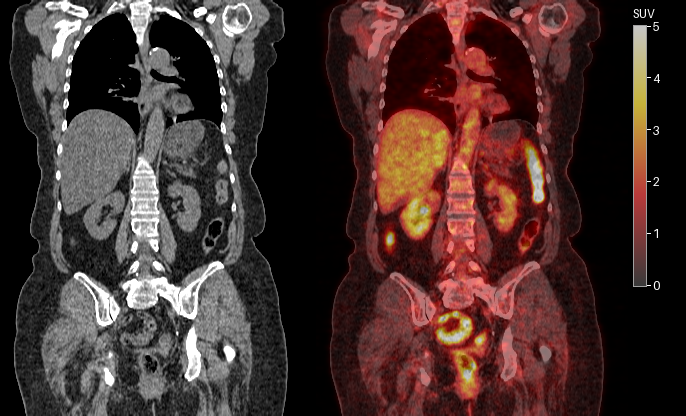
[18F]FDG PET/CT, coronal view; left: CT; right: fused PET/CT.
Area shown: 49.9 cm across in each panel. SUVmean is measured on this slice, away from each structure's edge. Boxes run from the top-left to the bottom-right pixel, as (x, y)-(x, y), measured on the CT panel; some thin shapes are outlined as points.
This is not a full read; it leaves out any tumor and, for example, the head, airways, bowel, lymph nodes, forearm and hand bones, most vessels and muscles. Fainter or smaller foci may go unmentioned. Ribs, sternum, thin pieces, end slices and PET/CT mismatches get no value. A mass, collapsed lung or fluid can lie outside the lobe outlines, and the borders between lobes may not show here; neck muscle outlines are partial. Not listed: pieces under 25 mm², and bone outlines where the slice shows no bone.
The plane lies in the middle of the trunk.
Left adrenal gland at (165, 167)-(174, 175). The right adrenal gland is at (124, 159)-(129, 171). The left kidney is at (168, 182)-(199, 231), SUVmean about 2.5, similar to the liver. The right kidney is at (83, 191)-(123, 239), SUVmean about 3.0, similar to the liver. Liver, (61, 109)-(133, 214), SUVmean about 2.7. Left lower lobe (175, 92)-(221, 126) and (167, 120)-(171, 125): SUVmean about 0.4, well below the liver. Right lower lobe, (66, 69)-(140, 132), SUVmean about 0.7, well below the liver. The left upper lobe is at (150, 17)-(219, 98), SUVmean about 0.5, well below the liver. Right upper lobe, (71, 13)-(137, 76), SUVmean about 0.5, well below the liver. Pancreas (175, 165)-(195, 177): SUVmean about 1.3, below the liver. Spleen at (216, 161)-(226, 171). Stomach, (164, 120)-(203, 158), SUVmean about 1.1, below the liver. Myocardium: (175, 99)-(187, 111). The left atrium is at (144, 90)-(158, 100). Aorta (143, 107)-(163, 160) and (150, 49)-(168, 66): SUVmean about 2.3, similar to the liver. Pulmonary artery, (161, 67)-(174, 76), SUVmean about 1.7, below the liver. Left gluteus maximus at (236, 330)-(248, 361). Right gluteus maximus (45, 320)-(78, 391): SUVmean about 0.7. The left gluteus medius is at (202, 270)-(245, 342), SUVmean about 0.8. The right gluteus medius is at (60, 277)-(93, 329), SUVmean about 0.7. Left gluteus minimus: (204, 330)-(210, 334). Left psoas, (159, 206)-(174, 259), SUVmean about 1.2. Left iliacus at (183, 272)-(199, 284). Right psoas, (115, 204)-(128, 259), SUVmean about 1.1. The left ilium is at outline (214, 260) (221, 262) (223, 267) (216, 269) (199, 285) (196, 292) (196, 314) (194, 318) (183, 316) (178, 310) (178, 296) (181, 290) (203, 274), SUVmean about 1.2. Left hip bone (185, 326)-(199, 381): SUVmean about 1.0. Right ilium outline (76, 272) (86, 275) (96, 287) (107, 292) (107, 312) (111, 321) (106, 325) (98, 323) (94, 298) (90, 290) (75, 278) (74, 274): SUVmean about 1.2. The right ischium is at (103, 367)-(114, 385). Right hip bone at (108, 352)-(111, 357). The sacrum is at (121, 277)-(178, 310) and (110, 298)-(118, 319), SUVmean about 1.3. The left clavicle is at (194, 7)-(205, 16), SUVmean about 0.8. Right clavicle, (64, 0)-(87, 18), SUVmean about 1.1. The left femur is at (224, 345)-(234, 361). Left humerus (222, 2)-(251, 33): SUVmean about 0.6. Left scapula at (223, 26)-(233, 36) and (207, 15)-(215, 23). The right scapula is at (52, 17)-(79, 59) and (46, 0)-(64, 12), SUVmean about 1.1. Vertebrae (parts of 10 levels) (136, 0)-(150, 3) and (130, 4)-(150, 16) and (131, 17)-(147, 29) and (134, 30)-(143, 42) and (135, 157)-(152, 171) and (131, 176)-(156, 192) and (130, 197)-(157, 213) and (131, 217)-(157, 235) and (148, 240)-(157, 250) and (131, 242)-(135, 250) and (153, 260)-(163, 271) and (129, 262)-(138, 273): SUVmean about 2.0. Right ribs at (107, 2)-(122, 12) and (84, 26)-(91, 33) and (74, 41)-(78, 48) and (68, 56)-(71, 63) and (65, 69)-(70, 76) and (63, 82)-(68, 91) and (63, 99)-(67, 110) and (62, 122)-(65, 130) and (57, 144)-(61, 153) and (56, 171)-(59, 179) and (57, 201)-(60, 209). Left ribs at (155, 7)-(159, 10) and (164, 9)-(180, 20) and (195, 28)-(201, 35) and (206, 41)-(211, 48) and (214, 56)-(218, 63) and (218, 69)-(221, 78) and (220, 86)-(224, 95) and (221, 103)-(226, 111) and (220, 124)-(224, 134) and (225, 144)-(229, 153) and (230, 174)-(234, 181) and (232, 202)-(234, 211).
On PET there is increased uptake at (94, 201)-(100, 209), (100, 225)-(109, 231) and (103, 206)-(111, 214), in or next to the right kidney (highest among them: peak over SUV 5, where the scale ends).
There is also increased uptake at (147, 369)-(154, 381), (71, 234)-(76, 243) and (124, 315)-(132, 321) (brightest of these: peak over SUV 5, where the scale ends), outside the named organs. Uptake is also increased at (211, 150)-(227, 201), (122, 319)-(153, 342) and (160, 337)-(165, 342) (brightest of these: peak over SUV 5, where the scale ends).